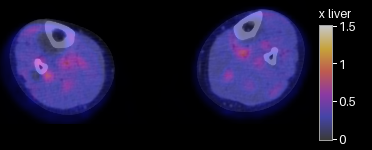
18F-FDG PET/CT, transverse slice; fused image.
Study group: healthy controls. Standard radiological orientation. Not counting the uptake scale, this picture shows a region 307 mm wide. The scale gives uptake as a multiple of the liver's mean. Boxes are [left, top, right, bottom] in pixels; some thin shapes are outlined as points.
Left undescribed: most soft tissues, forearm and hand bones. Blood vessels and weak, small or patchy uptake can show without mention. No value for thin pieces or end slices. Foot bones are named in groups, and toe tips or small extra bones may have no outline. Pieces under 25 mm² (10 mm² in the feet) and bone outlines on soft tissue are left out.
The slice passes through the lower legs.
Left fibula: [264, 47, 277, 64]. The right fibula is at [34, 59, 47, 73]. Left tibia, [234, 11, 262, 39], about 0.1 x liver. Right tibia, [45, 21, 74, 48], about 0.2 x liver.